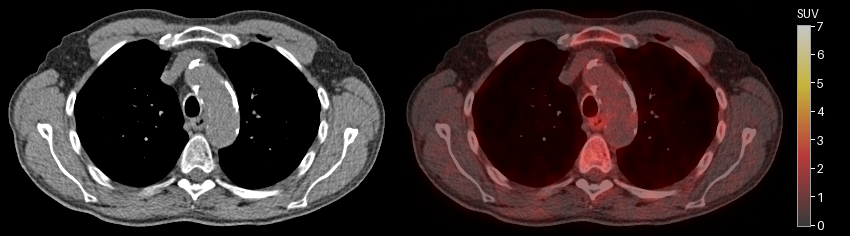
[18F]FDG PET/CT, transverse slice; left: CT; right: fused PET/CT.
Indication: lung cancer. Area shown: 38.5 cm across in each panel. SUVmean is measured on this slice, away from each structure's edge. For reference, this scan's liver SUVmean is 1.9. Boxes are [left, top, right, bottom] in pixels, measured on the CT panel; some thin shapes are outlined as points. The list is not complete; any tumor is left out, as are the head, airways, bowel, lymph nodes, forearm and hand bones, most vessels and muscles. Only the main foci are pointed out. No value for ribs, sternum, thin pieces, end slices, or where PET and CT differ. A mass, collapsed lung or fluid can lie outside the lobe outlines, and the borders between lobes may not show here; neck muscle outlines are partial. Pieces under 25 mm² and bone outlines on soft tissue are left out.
Thoracic level.
| Structure | Location | Uptake |
|---|---|---|
| left lower lobe | [222, 165, 275, 187] | - |
| left upper lobe | [217, 43, 320, 181] | SUVmean 0.5, well below the liver |
| right upper lobe | [74, 40, 187, 186] | SUVmean 0.4, well below the liver |
| aorta | [187, 65, 240, 147] | SUVmean 1.2, below the liver |
| left deep back muscles | [201, 190, 233, 210] | SUVmean 0.9 |
| right deep back muscles | [156, 188, 189, 207] | SUVmean 0.7 |
| left scapula | outline 347,128 356,129 357,134 347,146 339,164 330,174 311,187 304,205 292,206 292,203 300,201 310,186 340,159 | - |
| right scapula | outline 43,123 51,128 52,150 58,161 93,199 87,200 80,187 60,169 51,153 48,141 37,128 38,124 | - |
| sternum | [174, 26, 227, 45] | - |
| vertebra | [181, 136, 213, 172] and [177, 180, 213, 198] | SUVmean 2.3 |
| right ribs | [99, 42, 124, 64] and [67, 93, 75, 115] and [70, 131, 79, 153] and [90, 167, 112, 187] and [143, 178, 174, 194] | - |
| left ribs | [278, 46, 300, 69] and [318, 88, 327, 109] and [319, 122, 326, 142] and [299, 153, 313, 175] and outline 216,177 231,186 245,190 258,191 259,193 261,191 262,193 277,192 257,197 243,197 220,184 | - |
There is a focus of increased uptake in the chest, near the midline, next to the aorta (peak SUV 3.0 in this picture), at [195, 120, 203, 125].